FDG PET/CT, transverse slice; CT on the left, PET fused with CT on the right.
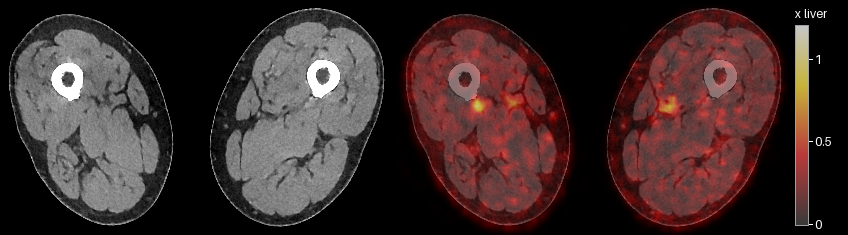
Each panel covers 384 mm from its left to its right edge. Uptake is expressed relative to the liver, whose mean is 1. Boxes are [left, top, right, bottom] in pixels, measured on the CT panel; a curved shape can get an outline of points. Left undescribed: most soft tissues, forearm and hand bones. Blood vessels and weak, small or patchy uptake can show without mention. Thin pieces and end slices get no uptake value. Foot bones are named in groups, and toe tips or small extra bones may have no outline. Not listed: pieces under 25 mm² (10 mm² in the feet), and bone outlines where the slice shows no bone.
Thighs.
Outlined structures:
- Left femur: [306, 57, 339, 96]; mean uptake 0.2 times the liver's
- Right femur: [51, 60, 83, 99]; mean uptake 0.1 times the liver's